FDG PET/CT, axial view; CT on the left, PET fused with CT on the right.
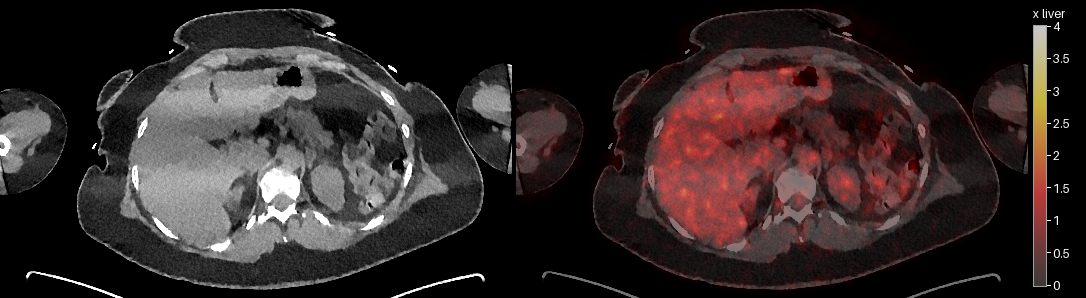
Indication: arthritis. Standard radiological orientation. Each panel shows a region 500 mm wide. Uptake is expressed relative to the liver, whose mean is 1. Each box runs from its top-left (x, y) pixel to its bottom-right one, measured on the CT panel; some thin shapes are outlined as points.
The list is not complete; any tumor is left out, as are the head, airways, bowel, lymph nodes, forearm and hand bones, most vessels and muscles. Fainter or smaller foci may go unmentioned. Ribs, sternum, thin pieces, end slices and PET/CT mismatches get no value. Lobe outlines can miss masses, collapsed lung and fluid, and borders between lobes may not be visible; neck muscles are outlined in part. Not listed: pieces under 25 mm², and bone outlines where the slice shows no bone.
Abdominal level.
The left adrenal gland is at (308, 149) to (315, 165). Right adrenal gland: (239, 169) to (254, 179). The left kidney is at (310, 163) to (344, 210). Right kidney at (226, 185) to (244, 205). Liver (140, 68) to (280, 242): mean uptake on this slice 1.0 times the whole liver's mean. Pancreas, (287, 110) to (334, 147), mean uptake 0.4 times the liver's. Stomach, (265, 63) to (315, 110), mean uptake 0.6 times the liver's. The aorta is at (282, 148) to (303, 168), mean uptake 1.0 times the liver's. The inferior vena cava is at (242, 146) to (268, 170), mean uptake 0.8 times the liver's. Portal and splenic vein at (229, 140) to (248, 152). The left deep back muscles are at (288, 217) to (347, 248), mean uptake 0.2 times the liver's. The right deep back muscles are at (231, 221) to (279, 257), mean uptake 0.2 times the liver's. Right humerus: (0, 134) to (9, 155). Vertebra: (261, 177) to (300, 201) and (267, 205) to (295, 222). The right ribs are at (138, 118) to (146, 136) and (132, 166) to (137, 188) and (246, 216) to (255, 228) and (152, 217) to (177, 237) and (211, 240) to (230, 250). Left ribs: (381, 92) to (393, 103) and (401, 124) to (408, 136) and (405, 163) to (411, 185) and (314, 212) to (328, 223) and (363, 215) to (384, 230).